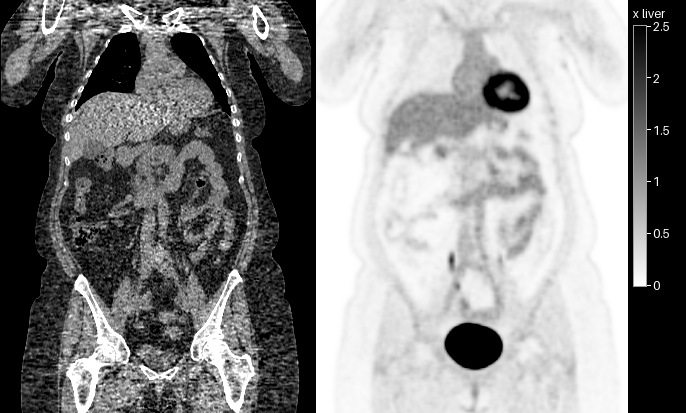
FDG PET/CT, coronal reformat; left: CT; right: PET, darker meaning more uptake.
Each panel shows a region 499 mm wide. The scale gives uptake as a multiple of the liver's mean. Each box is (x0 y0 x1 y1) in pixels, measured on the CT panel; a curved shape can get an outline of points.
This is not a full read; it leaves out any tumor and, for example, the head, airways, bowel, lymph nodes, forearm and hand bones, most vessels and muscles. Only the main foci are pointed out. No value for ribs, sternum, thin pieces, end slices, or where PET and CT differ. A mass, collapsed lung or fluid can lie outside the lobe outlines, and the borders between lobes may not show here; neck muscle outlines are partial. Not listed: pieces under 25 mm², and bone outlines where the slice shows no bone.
The plane lies in the front part of the trunk.
Structures:
- Urinary bladder: (138 344 176 365); peak above 2.5 times the liver's mean, the top of the scale
- Gallbladder: (82 142 104 160); mean uptake 0.5 times the liver's
- Liver: (68 94 181 163); here 1.0 times the whole liver's mean
- Left lower lobe: (222 110 230 115)
- Right lower lobe: outline 86,86 88,88 100,89 104,93 89,97 88,100 81,103 78,109 76,109 77,101 80,99 82,91
- Right middle lobe: (87 67 139 93); mean uptake 0.3 times the liver's
- Left upper lobe: outline 180,34 192,35 200,41 219,79 229,110 222,109 221,105 215,100 207,83 189,68 173,50 171,41; mean uptake 0.3 times the liver's
- Right upper lobe: (97 34 139 69); mean uptake 0.2 times the liver's
- Pancreas: (131 146 174 194); mean uptake 0.5 times the liver's
- Stomach: (168 120 191 135) and (136 148 142 151); mean uptake 0.7 times the liver's
- Myocardium: outline 179,76 195,76 208,86 212,94 212,102 204,112 199,115 186,115 168,106 166,102 167,89 171,92 175,102 182,108 196,110 206,102 206,92 198,82 186,81 184,84 179,85 176,82; mean uptake 2.4 times the liver's
- Right atrium: (135 66 159 100); mean uptake 0.9 times the liver's
- Left ventricle: (168 82 206 109); mean uptake 2.2 times the liver's
- Right ventricle: (152 88 168 107); mean uptake 1.0 times the liver's
- Aorta: (146 37 173 87) and (157 198 167 238); mean uptake 0.9 times the liver's
- Left iliac artery: (168 253 173 264)
- Right iliac artery: (136 278 140 288)
- Left iliac vein: (151 259 175 279) and (178 287 187 312); mean uptake 0.8 times the liver's
- Right iliac vein: (139 250 149 279) and (129 287 139 315); mean uptake 0.7 times the liver's
- Inferior vena cava: (140 208 153 247); mean uptake 0.6 times the liver's
- Portal and splenic vein: (152 160 163 166)
- Main pulmonary artery: (169 56 184 75); mean uptake 0.9 times the liver's
- Left gluteus medius: (232 284 250 349); mean uptake 0.3 times the liver's
- Right gluteus medius: (61 293 81 359); mean uptake 0.3 times the liver's
- Left gluteus minimus: (222 303 239 350); mean uptake 0.3 times the liver's
- Right gluteus minimus: (77 300 93 350); mean uptake 0.3 times the liver's
- Left iliopsoas: (183 275 224 327); mean uptake 0.3 times the liver's
- Right iliopsoas: (94 280 134 333); mean uptake 0.4 times the liver's
- Left ilium and acetabulum: outline 232,269 235,269 241,278 241,282 235,284 223,306 219,322 219,329 222,334 221,340 209,340 201,351 203,356 199,359 192,359 188,354 190,353 194,335 204,326 218,302; mean uptake 0.5 times the liver's
- Left pubic bone: (160 366 177 380)
- Right ilium and acetabulum: outline 80,274 85,278 93,299 109,327 125,341 130,354 130,359 125,364 117,361 112,351 106,346 100,346 96,342 97,328 92,310 85,297 74,289 75,281; mean uptake 0.5 times the liver's
- Right pubic bone: (139 365 157 380); mean uptake 0.6 times the liver's
- Left clavicle: (162 7 182 30); mean uptake 0.3 times the liver's
- Right clavicle: (121 4 146 28); mean uptake 0.5 times the liver's
- Left femur: (202 340 253 412); mean uptake 0.3 times the liver's
- Right femur: (66 344 114 412); mean uptake 0.3 times the liver's
- Left humerus: (252 6 267 39); mean uptake 0.3 times the liver's
- Right humerus: (41 0 64 34); mean uptake 0.2 times the liver's
- Sternum: (146 25 151 28)
- Right ribs: (118 25 130 31) and (105 40 109 46) and (94 56 98 62) and (85 70 91 77) and (77 86 82 91) and (71 100 76 106) and (65 114 71 121) and (65 132 68 140) and (65 157 68 164) and (63 182 67 185)
- Left ribs: (178 25 190 31) and (200 38 203 44) and (209 56 213 62) and (218 73 222 78) and (226 88 229 96) and (230 105 235 112) and (232 119 238 125) and (236 133 240 141) and (237 152 240 160) and (239 176 243 182)
Increased uptake in or close to the urinary bladder lies at (129 324 185 368); peak above 2.5 times the liver's mean, the top of the scale. The bladder's area of uptake on PET is larger than its outline on the CT.